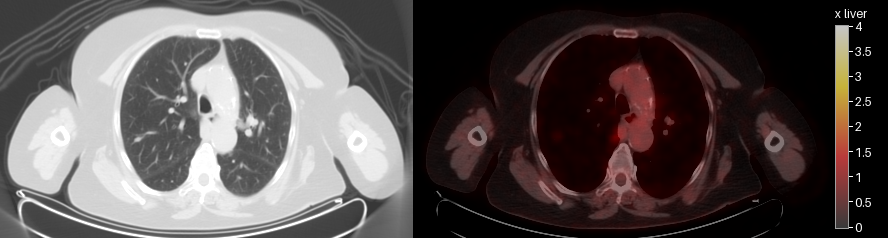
[18F]FDG PET/CT, axial slice (lung window); CT on the left, PET fused with CT on the right.
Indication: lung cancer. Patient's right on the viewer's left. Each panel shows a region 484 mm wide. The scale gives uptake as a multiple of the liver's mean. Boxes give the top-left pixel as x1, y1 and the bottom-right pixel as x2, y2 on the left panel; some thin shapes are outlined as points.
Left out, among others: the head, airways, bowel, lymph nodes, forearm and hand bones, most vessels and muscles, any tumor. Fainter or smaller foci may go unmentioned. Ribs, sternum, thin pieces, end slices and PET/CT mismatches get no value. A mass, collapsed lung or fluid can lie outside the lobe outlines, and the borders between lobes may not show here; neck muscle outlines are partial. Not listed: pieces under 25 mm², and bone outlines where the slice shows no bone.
The slice passes through the chest.
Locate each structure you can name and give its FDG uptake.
The left lower lobe is at x1=216 y1=148 x2=277 y2=196, mean uptake 0.3 times the liver's. Right lower lobe x1=142 y1=148 x2=196 y2=191: mean uptake 0.2 times the liver's. The left upper lobe is at x1=223 y1=38 x2=291 y2=166, mean uptake 0.2 times the liver's. Right upper lobe, x1=120 y1=35 x2=219 y2=178, mean uptake 0.2 times the liver's. Aorta, x1=208 y1=65 x2=233 y2=103 and x1=211 y1=121 x2=236 y2=151, mean uptake 0.8 times the liver's. Left deep back muscles, x1=206 y1=193 x2=229 y2=207, mean uptake 0.4 times the liver's. Right deep back muscles, x1=176 y1=191 x2=198 y2=207, mean uptake 0.4 times the liver's. Left humerus x1=348 y1=131 x2=365 y2=151: mean uptake 0.2 times the liver's. Right humerus, x1=51 y1=126 x2=69 y2=145, mean uptake 0.2 times the liver's. Right scapula: x1=122 y1=180 x2=144 y2=203. Sternum: x1=197 y1=29 x2=220 y2=37. Vertebrae (parts of two levels) at x1=192 y1=144 x2=215 y2=166 and outline 201,165 207,165 208,169 212,166 213,181 221,192 213,189 202,192 192,188 182,195 179,194 181,189 193,181 193,167 200,169 and x1=200 y1=193 x2=204 y2=202. Right ribs: x1=123 y1=50 x2=143 y2=80 and x1=114 y1=112 x2=118 y2=134 and x1=122 y1=152 x2=130 y2=169 and x1=188 y1=169 x2=192 y2=183 and x1=138 y1=182 x2=160 y2=195. Left ribs at x1=262 y1=47 x2=282 y2=76 and x1=289 y1=93 x2=295 y2=110 and x1=289 y1=127 x2=294 y2=144 and x1=272 y1=162 x2=286 y2=184.